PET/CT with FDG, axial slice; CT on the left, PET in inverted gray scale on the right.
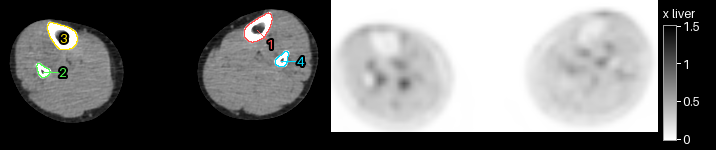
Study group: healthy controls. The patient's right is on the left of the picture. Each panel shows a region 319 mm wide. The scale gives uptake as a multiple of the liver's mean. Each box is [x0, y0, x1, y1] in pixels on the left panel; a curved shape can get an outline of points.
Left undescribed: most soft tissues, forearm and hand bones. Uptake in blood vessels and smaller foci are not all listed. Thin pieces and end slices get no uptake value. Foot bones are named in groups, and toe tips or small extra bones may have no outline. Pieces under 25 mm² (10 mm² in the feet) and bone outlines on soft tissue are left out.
The slice passes through the lower legs.
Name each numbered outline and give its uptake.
1: left tibia, mean uptake 0.1 times the liver's
2: right fibula
3: right tibia, mean uptake 0.2 times the liver's
4: left fibula